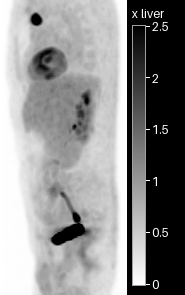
FDG PET maximum intensity projection (MIP), lateral view, front of the body on the left, shoulders to thighs, in inverted gray scale.
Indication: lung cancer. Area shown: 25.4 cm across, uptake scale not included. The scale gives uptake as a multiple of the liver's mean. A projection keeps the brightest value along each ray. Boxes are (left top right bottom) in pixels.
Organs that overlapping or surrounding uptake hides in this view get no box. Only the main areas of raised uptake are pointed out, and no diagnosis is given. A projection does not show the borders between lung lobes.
| Structure | Location | Uptake |
|---|---|---|
| heart | (20 39 71 90) | peak above 2.5 times the liver's mean, the top of the scale |
| liver | (20 70 100 175) | projected value about 1.0 x the liver's mean |
| urinary bladder | (48 222 86 245) | peak above 2.5 times the liver's mean, the top of the scale |
| kidney region | (67 84 96 148) | peak above 2.5 times the liver's mean, the top of the scale |
There is a focus of increased uptake at the level of the chest (peak above 2.5 times the liver's mean, the top of the scale), at (29 13 41 24).
Further areas of uptake project over the abdomen or pelvis at (71 212 80 222); peak above 2.5 times the liver's mean, the top of the scale.